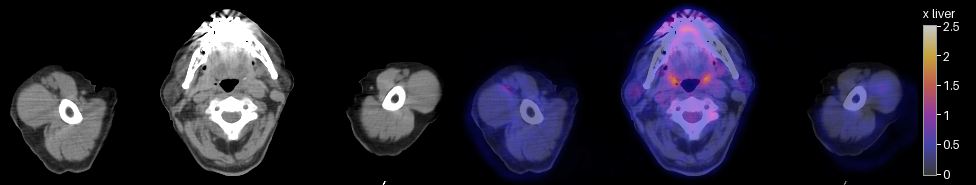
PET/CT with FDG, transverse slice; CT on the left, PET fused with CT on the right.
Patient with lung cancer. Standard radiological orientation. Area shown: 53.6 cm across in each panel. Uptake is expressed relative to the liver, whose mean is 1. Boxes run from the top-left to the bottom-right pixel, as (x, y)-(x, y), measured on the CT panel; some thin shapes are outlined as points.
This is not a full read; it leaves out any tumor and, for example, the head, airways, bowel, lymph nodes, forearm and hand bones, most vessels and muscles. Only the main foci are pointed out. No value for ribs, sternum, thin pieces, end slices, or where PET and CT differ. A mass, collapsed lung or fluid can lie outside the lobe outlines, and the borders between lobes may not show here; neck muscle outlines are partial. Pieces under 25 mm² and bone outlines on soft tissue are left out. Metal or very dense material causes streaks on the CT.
Level of the upper cervical spine.
On this slice:
Left humerus: (383, 86)-(405, 110); about 0.4 x liver
Right humerus: (59, 99)-(81, 123); about 0.3 x liver
Cervical vertebra: (206, 97)-(256, 139); about 0.7 x liver
There is a focus of increased uptake at the level of the upper neck, right of the midline, in front of the spine (up to 1.7 x liver), at (209, 76)-(216, 84). Focal uptake at the level of the upper neck, left of the midline, in front of the spine, at (242, 76)-(248, 82): up to 1.6 x liver.